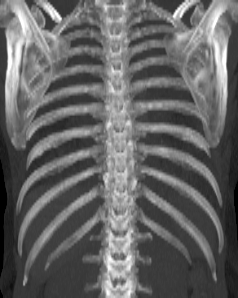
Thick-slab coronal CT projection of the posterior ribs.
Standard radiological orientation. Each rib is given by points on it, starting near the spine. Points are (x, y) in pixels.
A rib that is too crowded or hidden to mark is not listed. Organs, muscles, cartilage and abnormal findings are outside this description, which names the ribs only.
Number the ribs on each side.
Right 1st rib: (85, 10)
Left 1st rib: (143, 7) (164, 12)
Right 2nd rib: (85, 19)
Left 2nd rib: (144, 17) (187, 29)
Right 3rd rib: (85, 33) (65, 38)
Left 3rd rib: (144, 31) (165, 28)
Right 4th rib: (86, 50)
Left 4th rib: (145, 46) (164, 42)
Right 5th rib: (87, 68) (66, 72)
Left 5th rib: (145, 63) (166, 60)
Right 6th rib: (88, 89) (67, 92) (46, 99)
Left 6th rib: (146, 83) (167, 82) (187, 88)
Right 7th rib: (88, 109) (68, 111) (47, 118)
Left 7th rib: (147, 105) (167, 104) (188, 108)
Right 8th rib: (89, 131) (69, 134) (48, 142)
Left 8th rib: (147, 128) (168, 128) (190, 135)
Right 9th rib: (90, 152) (70, 159) (49, 168)
Left 9th rib: (148, 150) (170, 154) (191, 163)
Right 10th rib: (91, 171) (70, 183) (49, 196)
Left 10th rib: (149, 171) (170, 180) (191, 192)
Right 11th rib: (91, 194) (69, 210) (48, 233)
Left 11th rib: (149, 194) (169, 209) (190, 227)
Right 12th rib: (90, 223) (69, 242) (48, 262)
Left 12th rib: (148, 222) (169, 236)